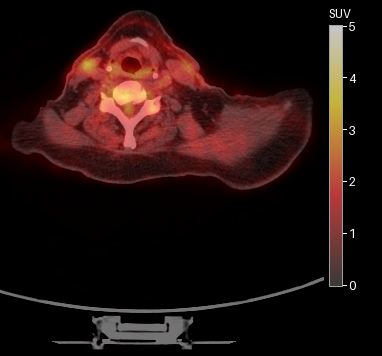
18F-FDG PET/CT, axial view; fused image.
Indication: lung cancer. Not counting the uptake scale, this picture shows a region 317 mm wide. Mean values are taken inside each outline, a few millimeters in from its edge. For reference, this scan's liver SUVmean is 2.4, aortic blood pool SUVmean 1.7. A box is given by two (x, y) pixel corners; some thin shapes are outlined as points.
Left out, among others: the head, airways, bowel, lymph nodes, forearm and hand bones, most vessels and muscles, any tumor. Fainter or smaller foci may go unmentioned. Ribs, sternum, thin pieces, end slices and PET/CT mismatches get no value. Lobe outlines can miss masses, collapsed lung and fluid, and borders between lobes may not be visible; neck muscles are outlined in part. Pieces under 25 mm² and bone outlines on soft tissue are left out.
Level of the middle cervical spine.
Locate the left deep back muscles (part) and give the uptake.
At (139, 124)-(168, 147); SUVmean 1.3.
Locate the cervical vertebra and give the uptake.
At (114, 81)-(145, 103) and outline (102, 93) (129, 119) (139, 114) (146, 101) (159, 96) (159, 109) (143, 115) (131, 130) (135, 146) (123, 144) (126, 128) (120, 119) (108, 110) (100, 109); SUVmean 2.5.
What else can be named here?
Right deep back muscles (part): (91, 122)-(116, 144); SUVmean 1.4